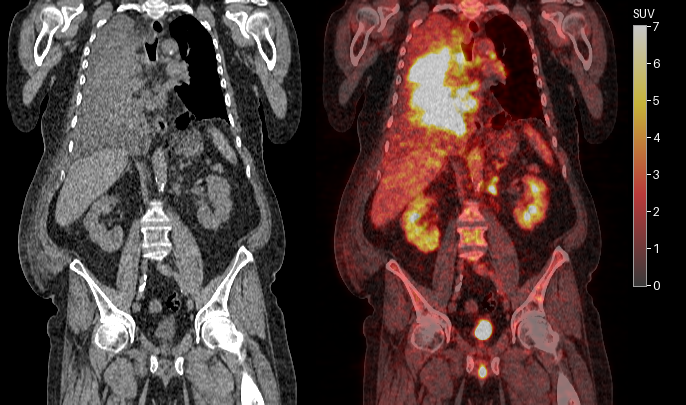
PET/CT with FDG, coronal view; CT on the left, PET fused with CT on the right.
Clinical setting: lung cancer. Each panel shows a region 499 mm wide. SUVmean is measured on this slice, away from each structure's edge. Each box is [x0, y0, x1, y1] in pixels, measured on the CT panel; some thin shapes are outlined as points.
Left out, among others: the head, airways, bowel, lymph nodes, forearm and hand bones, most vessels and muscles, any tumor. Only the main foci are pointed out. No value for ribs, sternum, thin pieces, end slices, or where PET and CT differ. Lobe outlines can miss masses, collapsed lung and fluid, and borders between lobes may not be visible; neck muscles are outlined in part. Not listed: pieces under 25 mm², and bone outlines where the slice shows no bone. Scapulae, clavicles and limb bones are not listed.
The plane lies in the middle of the trunk.
Left adrenal at [179, 159, 190, 170]. The right adrenal is at [122, 163, 131, 173]. Left kidney [197, 174, 231, 228]: mean SUV 4.4. Right kidney [83, 195, 121, 252]: mean SUV 4.5. The liver is at [55, 146, 128, 224], mean SUV 2.7. The lower lobe of the left lung is at [188, 97, 228, 121] and [176, 112, 189, 128]. Upper lobe of the left lung [169, 15, 222, 106]: mean SUV 0.6. The pancreas is at [211, 165, 222, 173]. The spleen is at outline 212,127 215,127 221,133 234,152 235,164 227,160 214,145 212,135 208,132 208,129, mean SUV 2.2. Stomach with its contents, [174, 129, 203, 156], mean SUV 1.9. Left atrium at [150, 94, 165, 106]. The aorta is at [152, 148, 166, 192] and [161, 39, 177, 53], mean SUV 2.5. Left iliac or femoral artery: outline 173,270 178,274 180,280 182,281 182,284 187,289 187,295 181,291 175,277 173,276. Right iliac or femoral artery: [136, 274, 145, 299]. Left iliac or femoral vein [155, 261, 171, 275] and [186, 298, 193, 308]: mean SUV 2.0. Right iliac or femoral vein at [141, 259, 147, 273] and [132, 302, 139, 312]. The portal or splenic vein is at [205, 159, 210, 164]. Pulmonary artery [166, 62, 179, 76] and [136, 81, 142, 85]: mean SUV 1.8. The left gluteus medius is at [242, 262, 262, 321], mean SUV 0.8. Right gluteus medius [68, 283, 81, 321]: mean SUV 0.8. The left gluteus minimus is at [229, 276, 248, 325], mean SUV 0.8. Right gluteus minimus, [77, 276, 93, 320], mean SUV 1.0. Left iliopsoas muscle, outline 175,217 189,231 198,249 202,285 205,285 211,277 219,274 230,259 234,257 234,263 228,275 210,294 204,305 201,306 196,305 190,292 183,284 174,261 171,229 and [230, 356, 238, 368], mean SUV 1.1. Right iliopsoas muscle outline 132,225 135,225 135,230 137,231 138,249 135,286 128,308 120,310 100,290 92,276 108,287 115,288 122,246 and [91, 352, 106, 370]: mean SUV 0.9. The left pelvic bone is at outline 240,246 245,247 251,253 252,260 247,261 237,270 230,285 225,304 228,316 208,321 199,330 199,340 196,342 196,326 194,325 196,315 199,309 206,305 225,277 229,275 and [175, 356, 182, 374], mean SUV 1.7. Right pelvic bone, outline 74,259 78,259 87,275 112,305 121,311 125,311 131,317 134,322 132,342 130,336 118,325 114,323 104,325 100,321 100,311 90,285 83,276 71,269 69,265 and [149, 356, 156, 372], mean SUV 1.7. The vertebrae (parts of five levels) are at [151, 0, 160, 3] and [143, 2, 165, 18] and [141, 202, 167, 220] and [141, 227, 170, 246] and [144, 251, 167, 260], mean SUV 3.7. Right ribs: [117, 4, 143, 10] and [97, 21, 105, 27] and [90, 36, 95, 42] and [84, 47, 88, 55] and [82, 60, 86, 68] and [80, 75, 84, 83] and [77, 94, 81, 104] and [71, 116, 76, 126] and [69, 141, 71, 151] and [61, 171, 64, 179]. Left ribs: [168, 4, 191, 12] and [200, 22, 210, 29] and [213, 39, 217, 48] and [216, 54, 219, 61] and [218, 67, 221, 74] and [221, 79, 225, 87] and [225, 94, 229, 106] and [229, 114, 232, 126] and [236, 137, 240, 147] and [247, 165, 248, 175].
On PET there is increased uptake at [203, 180, 226, 226], in or next to the left kidney (peak above the display maximum of SUV 7). Increased uptake in or close to the right kidney lies at [89, 199, 121, 250]; peak above the display maximum of SUV 7.
An area of increased uptake lies in the chest, right of the midline, covering [90, 30, 164, 138]; peak above the display maximum of SUV 7. A focus of increased uptake lies in the chest, left of the midline, next to the upper lobe of the left lung and the aorta, at [173, 52, 179, 59]; SUV up to 6.3 here. A focus of increased uptake lies in the chest, left of the midline, next to the upper lobe of the left lung and the pulmonary artery, at [183, 66, 187, 70]; SUV up to 4.7 here.
Further areas of uptake in the abdomen or pelvis: [158, 321, 175, 338], [171, 176, 181, 194] and [162, 364, 170, 378]; brightest of these: peak above the display maximum of SUV 7.